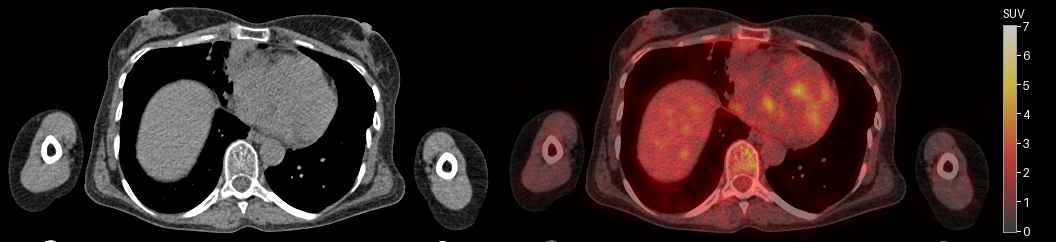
PET/CT with FDG, axial view; left: CT; right: fused PET/CT.
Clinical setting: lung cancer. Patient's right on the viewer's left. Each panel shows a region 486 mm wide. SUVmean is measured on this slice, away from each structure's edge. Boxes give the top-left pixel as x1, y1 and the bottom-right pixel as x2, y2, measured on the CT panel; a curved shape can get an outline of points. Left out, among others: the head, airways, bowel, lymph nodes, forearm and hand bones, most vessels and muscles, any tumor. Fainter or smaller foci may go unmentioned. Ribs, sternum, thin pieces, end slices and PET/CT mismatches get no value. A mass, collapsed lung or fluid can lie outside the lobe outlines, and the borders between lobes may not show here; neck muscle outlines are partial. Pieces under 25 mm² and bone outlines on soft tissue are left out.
Level of the lung bases and upper abdomen.
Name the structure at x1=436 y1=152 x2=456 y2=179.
Left humerus, SUVmean 0.8.
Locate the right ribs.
At x1=130 y1=48 x2=148 y2=62 and x1=119 y1=74 x2=125 y2=87 and x1=116 y1=102 x2=122 y2=121 and x1=115 y1=136 x2=118 y2=158 and x1=123 y1=180 x2=154 y2=215 and x1=187 y1=187 x2=220 y2=215.
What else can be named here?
Inferior vena cava: x1=235 y1=105 x2=257 y2=124
Aorta: x1=260 y1=140 x2=285 y2=165; SUVmean 1.6, below the liver
Liver: x1=138 y1=82 x2=211 y2=178; SUVmean 2.5
Left deep back muscles: x1=247 y1=200 x2=286 y2=222; SUVmean 1.1
Right middle lobe: x1=133 y1=42 x2=231 y2=96; SUVmean 0.9, well below the liver
Myocardium: outline 307,85 328,86 339,100 339,110 325,135 309,144 300,144 295,137 306,136 323,122 329,110 329,100 322,95 306,99 284,98 279,102 278,99 292,89; SUVmean 2.5, similar to the liver
Right deep back muscles: x1=204 y1=200 x2=239 y2=222; SUVmean 1.4
Right ventricle: x1=260 y1=56 x2=326 y2=98; SUVmean 1.9, below the liver
Vertebrae (parts of two levels): x1=222 y1=141 x2=269 y2=200 and x1=238 y1=202 x2=246 y2=212; SUVmean 3.0
Left upper lobe: outline 300,48 342,60 359,72 374,97 372,119 363,133 346,130 324,138 340,108 337,83 319,62; SUVmean 0.4, well below the liver
Left lower lobe: x1=266 y1=131 x2=365 y2=212; SUVmean 0.5, well below the liver
Right lower lobe: outline 141,66 166,66 194,77 175,79 156,88 140,114 134,158 152,179 174,182 189,175 203,150 216,109 228,112 248,128 243,138 233,139 223,151 222,167 211,192 199,204 182,212 158,212 144,204 130,187 121,165 119,139 124,83 132,69 and x1=218 y1=97 x2=226 y2=105; SUVmean 0.9, well below the liver
Sternum: x1=237 y1=26 x2=268 y2=40
Right humerus: x1=41 y1=135 x2=61 y2=163; SUVmean 1.0
Left ventricle: x1=278 y1=96 x2=328 y2=136; SUVmean 2.6, similar to the liver
Left ribs: x1=350 y1=62 x2=365 y2=75 and x1=372 y1=86 x2=379 y2=101 and x1=373 y1=112 x2=379 y2=128 and x1=366 y1=131 x2=369 y2=147 and x1=352 y1=165 x2=365 y2=192 and outline 263,186 292,208 315,216 303,218 302,216 293,215 270,200
Right atrium: x1=230 y1=63 x2=274 y2=121; SUVmean 1.9, below the liver
Left atrium: x1=263 y1=111 x2=294 y2=138; SUVmean 2.0, below the liver